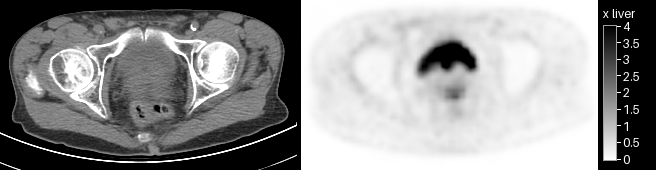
FDG PET/CT, transverse slice; left: CT; right: PET, darker meaning more uptake.
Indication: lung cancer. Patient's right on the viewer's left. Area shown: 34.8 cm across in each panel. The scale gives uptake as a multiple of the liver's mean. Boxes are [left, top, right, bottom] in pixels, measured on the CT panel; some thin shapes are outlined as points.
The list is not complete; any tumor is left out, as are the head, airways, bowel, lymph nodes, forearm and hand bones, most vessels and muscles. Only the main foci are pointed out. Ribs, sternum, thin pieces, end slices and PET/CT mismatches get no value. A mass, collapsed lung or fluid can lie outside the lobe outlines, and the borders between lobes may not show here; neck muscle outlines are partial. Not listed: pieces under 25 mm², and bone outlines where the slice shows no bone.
Pelvis.
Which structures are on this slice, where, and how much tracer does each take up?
| Structure | Location | Uptake |
|---|---|---|
| urinary bladder | [117, 39, 175, 90] | peak above 4 times the liver's mean, the top of the scale |
| left external iliac or femoral artery | [190, 21, 198, 30] | - |
| right external iliac or femoral artery | [93, 25, 102, 32] | - |
| left external iliac or femoral vein | [185, 29, 193, 37] | - |
| right external iliac or femoral vein | [100, 29, 104, 35] | - |
| left gluteus maximus | outline 264,84 267,86 264,103 256,114 180,142 167,143 164,140 172,128 | mean uptake 0.3 times the liver's |
| right gluteus maximus | outline 26,98 62,107 113,126 123,132 131,144 124,146 91,134 41,125 29,114 25,105 | mean uptake 0.3 times the liver's |
| left gluteus medius | [251, 40, 276, 86] | - |
| right gluteus medius | [13, 52, 28, 87] | mean uptake 0.3 times the liver's |
| left gluteus minimus | [242, 34, 257, 80] | - |
| left iliopsoas | [198, 18, 232, 39] | mean uptake 0.3 times the liver's |
| right iliopsoas | [57, 22, 92, 43] | mean uptake 0.5 times the liver's |
| left hip bone | outline 147,29 163,31 178,40 198,39 205,42 203,50 194,55 193,65 208,77 223,80 227,88 191,110 194,87 187,61 156,36 146,38 | mean uptake 0.3 times the liver's |
| right acetabulum, superior pubic ramus and ischium | outline 132,29 138,30 140,35 128,40 120,52 110,57 104,65 100,91 105,109 102,116 87,104 72,98 71,91 85,84 95,69 86,49 110,43 | mean uptake 0.4 times the liver's |
| coccyx or lowest sacrum | [138, 133, 148, 141] | - |
| left femur | [198, 41, 238, 83] | mean uptake 0.1 times the liver's |
| right femur | [48, 48, 93, 92] and [28, 76, 39, 91] | mean uptake 0.2 times the liver's |
Increased uptake in or close to the urinary bladder lies at [117, 40, 175, 74] and [147, 89, 159, 98]; brightest of these: peak above 4 times the liver's mean, the top of the scale.